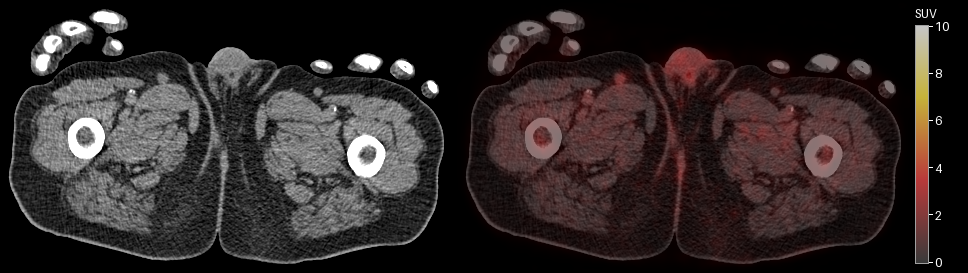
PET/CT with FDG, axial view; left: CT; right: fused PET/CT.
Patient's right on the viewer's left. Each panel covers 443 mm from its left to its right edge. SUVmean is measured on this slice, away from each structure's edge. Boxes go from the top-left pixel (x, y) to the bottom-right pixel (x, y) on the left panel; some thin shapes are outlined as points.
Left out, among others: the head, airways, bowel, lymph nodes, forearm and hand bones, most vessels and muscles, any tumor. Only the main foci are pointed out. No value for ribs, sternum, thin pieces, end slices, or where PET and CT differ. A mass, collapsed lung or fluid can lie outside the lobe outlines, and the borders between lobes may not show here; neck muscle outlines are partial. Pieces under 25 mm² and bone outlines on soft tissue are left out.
Level of the upper thighs, below the pelvic bones.
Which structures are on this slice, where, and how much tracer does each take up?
The left gluteus maximus is at (298, 190) to (372, 235), SUVmean about 0.6. Right gluteus maximus, (68, 176) to (149, 229), SUVmean about 0.6. Left femur, (347, 135) to (385, 176), SUVmean about 1.1. Right femur (68, 117) to (104, 158): SUVmean about 1.1.